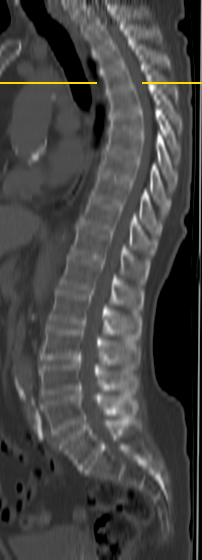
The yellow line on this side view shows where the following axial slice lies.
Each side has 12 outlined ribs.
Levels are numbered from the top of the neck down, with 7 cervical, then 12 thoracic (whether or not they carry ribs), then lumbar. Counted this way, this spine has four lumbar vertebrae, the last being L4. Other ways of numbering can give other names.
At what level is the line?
The slice is at T4.
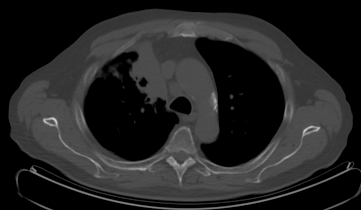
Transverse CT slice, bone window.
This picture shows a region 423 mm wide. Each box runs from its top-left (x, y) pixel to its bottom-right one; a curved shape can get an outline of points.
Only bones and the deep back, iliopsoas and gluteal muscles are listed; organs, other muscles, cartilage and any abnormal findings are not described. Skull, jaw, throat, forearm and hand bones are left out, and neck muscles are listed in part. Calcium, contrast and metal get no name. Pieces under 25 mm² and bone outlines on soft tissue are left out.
| Structure | Location |
|---|---|
| T4 vertebra | (168, 127) to (194, 153) and (166, 160) to (195, 183) |
| part of T5 | (197, 168) to (209, 175) and (149, 165) to (161, 171) and (182, 158) to (193, 164) and (167, 157) to (177, 163) |
| left 3rd rib | (271, 65) to (284, 82) |
| left 4th rib | (284, 102) to (292, 122) |
| left 5th rib | outline (275, 142) (277, 144) (268, 157) (246, 172) (211, 172) (195, 157) (195, 154) (200, 160) (206, 159) (221, 167) (242, 167) |
| right 2nd rib | (114, 40) to (133, 56) |
| right 3rd rib | (84, 68) to (95, 82) |
| right 4th rib | (75, 107) to (86, 133) |
| right 5th rib | (100, 156) to (151, 170) and (153, 147) to (167, 161) |
| sternum | (171, 21) to (198, 36) |
| left scapula | outline (308, 126) (317, 126) (319, 128) (305, 135) (302, 138) (301, 145) (293, 154) (277, 164) (267, 167) (260, 174) (259, 181) (247, 180) (255, 178) (264, 167) (276, 163) (293, 152) (300, 143) (303, 130) |
| right scapula | outline (48, 117) (56, 119) (61, 138) (70, 148) (96, 161) (106, 173) (102, 176) (95, 176) (95, 165) (88, 158) (75, 153) (63, 144) (57, 129) (43, 121) (44, 118) |
| left deep back muscles | (185, 169) to (210, 185) |
| right deep back muscles | (151, 166) to (176, 183) |